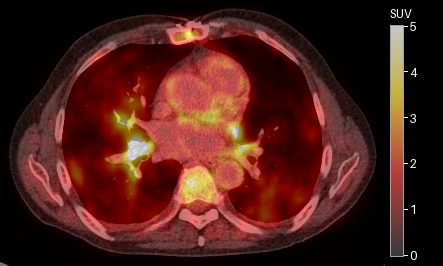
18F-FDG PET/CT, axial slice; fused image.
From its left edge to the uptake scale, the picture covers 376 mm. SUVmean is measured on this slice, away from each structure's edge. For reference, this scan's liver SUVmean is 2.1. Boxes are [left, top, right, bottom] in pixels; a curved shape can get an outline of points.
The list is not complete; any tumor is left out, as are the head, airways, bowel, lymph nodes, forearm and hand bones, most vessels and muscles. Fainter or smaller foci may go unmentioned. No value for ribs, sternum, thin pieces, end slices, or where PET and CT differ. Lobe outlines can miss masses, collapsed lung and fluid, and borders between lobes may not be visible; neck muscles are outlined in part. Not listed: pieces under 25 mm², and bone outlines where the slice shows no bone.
The slice passes through the chest.
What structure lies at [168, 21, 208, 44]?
Sternum.
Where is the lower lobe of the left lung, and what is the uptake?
At [229, 144, 320, 222]; mean SUV 1.2, below the liver.
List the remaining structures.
Left scapula: outline 354,154 358,156 355,166 331,194 330,189 337,179 341,164; mean SUV 1.0
Left ribs: [259, 32, 297, 63] and [313, 95, 323, 125] and [321, 146, 331, 177] and outline 315,197 317,197 317,200 314,208 305,222 289,231 299,212 and outline 221,202 225,209 234,216 264,232 248,232 234,225 221,212 219,208
Right ribs: [78, 43, 111, 74] and [55, 109, 63, 142] and [58, 163, 71, 194] and [144, 201, 179, 232] and outline 78,206 86,210 103,227 108,237 114,239 105,239 95,233 79,216 76,209
Right paraspinal muscles: [156, 223, 194, 243]; mean SUV 0.9
Aorta: [167, 73, 211, 111] and [216, 161, 243, 189]; mean SUV 1.8, similar to the liver
Lower lobe of the right lung: [62, 123, 180, 226]; mean SUV 1.1, below the liver
Right scapula: outline 31,157 45,170 50,188 59,196 61,203 51,196 43,183 32,172 29,165
Upper lobe of the left lung: [205, 37, 320, 148]; mean SUV 0.7, well below the liver
Middle lobe of the right lung: [65, 50, 164, 139]; mean SUV 1.2, below the liver
Upper lobe of the right lung: [118, 44, 192, 69]
Left atrium: [161, 118, 218, 156]; mean SUV 1.7, below the liver
Vertebrae (parts of two levels): [177, 168, 218, 204] and [179, 212, 218, 228] and [199, 237, 204, 245]; mean SUV 2.9 away from the focus
Right atrium: [159, 80, 166, 92]
Left paraspinal muscles: [205, 223, 243, 243]; mean SUV 1.1
Right ventricular outflow tract where it becomes the main pulmonary artery: [199, 53, 243, 100]; mean SUV 1.9, similar to the liver
An area of increased uptake lies in the right lung field, covering [112, 112, 152, 182]; peak above the display maximum of SUV 5. There is a focus of increased uptake in the chest, left of the midline, next to the upper lobe of the left lung (peak above the display maximum of SUV 5), at [228, 122, 256, 160]. A focus of increased uptake lies in the spine, at [187, 178, 196, 187]; SUV up to 4.7 here. A focus of increased uptake lies in the chest, left of the midline, at [211, 108, 219, 112]; SUV up to 3.6 here.